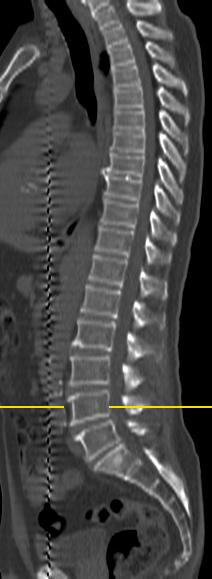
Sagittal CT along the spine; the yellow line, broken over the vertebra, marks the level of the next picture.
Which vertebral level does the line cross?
The line runs through the body of L4.
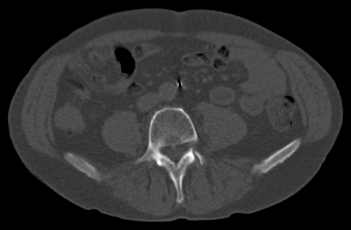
Axial CT, bone window.
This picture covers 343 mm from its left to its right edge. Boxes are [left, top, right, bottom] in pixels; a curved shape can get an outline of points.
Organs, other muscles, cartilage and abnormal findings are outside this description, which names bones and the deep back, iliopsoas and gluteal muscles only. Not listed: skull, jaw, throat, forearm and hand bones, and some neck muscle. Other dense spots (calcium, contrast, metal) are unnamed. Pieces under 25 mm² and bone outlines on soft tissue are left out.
L4: [137, 108, 196, 202]. The part of L5 is at [195, 151, 205, 164]. Left iliac bone: outline 298,137 300,144 290,156 267,172 252,173 254,165. The right iliac bone is at outline 64,152 71,152 93,165 102,174 100,176 102,179 98,181 85,172 81,172 64,158. Left paraspinal muscles at [186, 166, 250, 210]. Right paraspinal muscles at [114, 169, 173, 212]. The left psoas muscle is at [200, 105, 243, 145]. Right psoas muscle: [104, 112, 142, 151].